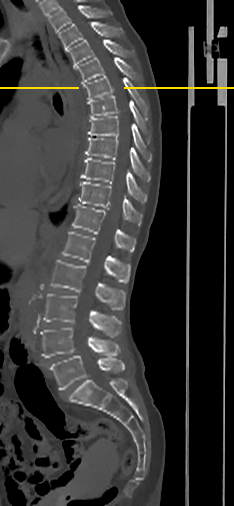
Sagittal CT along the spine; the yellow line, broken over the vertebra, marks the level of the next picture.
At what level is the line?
The line crosses the T6 vertebral body.
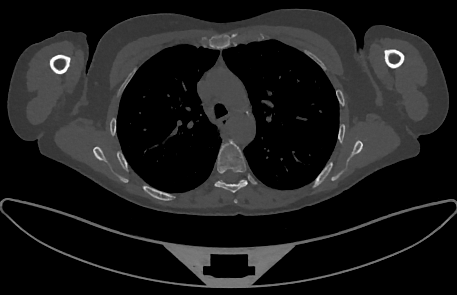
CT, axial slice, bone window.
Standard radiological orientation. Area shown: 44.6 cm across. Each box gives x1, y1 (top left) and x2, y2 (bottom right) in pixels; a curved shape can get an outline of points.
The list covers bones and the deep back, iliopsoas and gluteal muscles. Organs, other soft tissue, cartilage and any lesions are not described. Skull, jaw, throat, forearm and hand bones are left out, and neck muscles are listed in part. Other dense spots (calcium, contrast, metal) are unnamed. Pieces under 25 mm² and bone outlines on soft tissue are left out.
Anatomy:
T6 vertebra: x1=217 y1=144 x2=245 y2=174 and x1=215 y1=182 x2=247 y2=193
Left 3rd rib: x1=307 y1=53 x2=326 y2=70
Left 4th rib: x1=336 y1=91 x2=344 y2=105
Left 5th rib: x1=338 y1=125 x2=344 y2=142
Left 6th rib: x1=310 y1=163 x2=332 y2=189
Left 7th rib: x1=247 y1=174 x2=257 y2=184
Right 3rd rib: x1=117 y1=70 x2=135 y2=96
Right 4th rib: x1=110 y1=119 x2=115 y2=136
Right 5th rib: x1=117 y1=153 x2=129 y2=172
Right 6th rib: x1=144 y1=187 x2=176 y2=199
Sternum: x1=207 y1=35 x2=234 y2=48
Left humerus: x1=384 y1=49 x2=405 y2=68
Right humerus: x1=50 y1=53 x2=70 y2=74
Left scapula: x1=332 y1=141 x2=363 y2=180
Right scapula: x1=93 y1=147 x2=127 y2=183
Left deep back muscles: x1=239 y1=187 x2=266 y2=204
Right deep back muscles: x1=199 y1=188 x2=230 y2=202